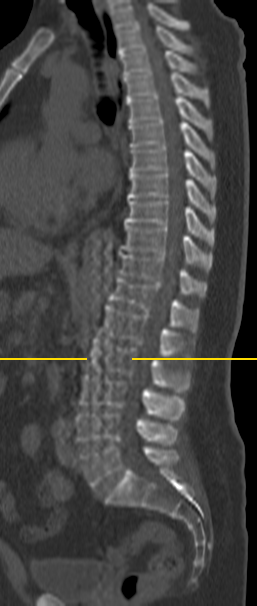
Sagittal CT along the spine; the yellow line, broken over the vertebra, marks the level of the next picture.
The line runs through the body of L2.
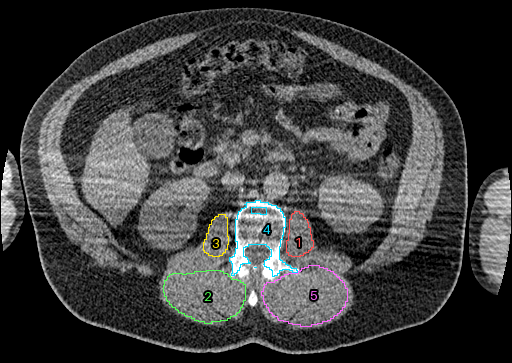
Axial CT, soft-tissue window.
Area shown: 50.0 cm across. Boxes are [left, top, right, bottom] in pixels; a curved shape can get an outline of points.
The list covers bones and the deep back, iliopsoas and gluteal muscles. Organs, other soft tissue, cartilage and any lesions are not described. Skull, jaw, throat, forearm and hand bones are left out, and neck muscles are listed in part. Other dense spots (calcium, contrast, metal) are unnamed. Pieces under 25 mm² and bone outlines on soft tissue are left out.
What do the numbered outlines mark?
1: left psoas
2: right deep back muscles
3: right psoas
4: L2 vertebra
5: left deep back muscles
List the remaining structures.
Part of L1: [249, 291, 256, 304] and [263, 268, 270, 278] and [240, 267, 247, 275]